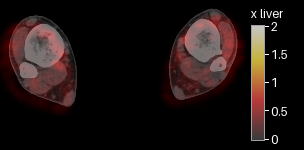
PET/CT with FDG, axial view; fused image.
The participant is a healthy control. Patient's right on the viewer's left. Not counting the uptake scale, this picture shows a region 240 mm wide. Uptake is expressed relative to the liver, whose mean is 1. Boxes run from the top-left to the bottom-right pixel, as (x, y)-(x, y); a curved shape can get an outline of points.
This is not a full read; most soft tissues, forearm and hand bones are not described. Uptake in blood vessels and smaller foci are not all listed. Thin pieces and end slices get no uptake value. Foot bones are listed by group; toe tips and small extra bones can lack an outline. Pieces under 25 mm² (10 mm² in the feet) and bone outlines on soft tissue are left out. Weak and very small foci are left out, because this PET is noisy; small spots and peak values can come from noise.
Lower legs.
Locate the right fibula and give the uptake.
At (20, 61)-(37, 78); mean uptake 0.1 times the liver's.
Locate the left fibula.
At (210, 56)-(225, 71).
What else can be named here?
Right tibia: (24, 24)-(64, 67); mean uptake 0.2 times the liver's
Left tibia: (184, 19)-(221, 62); mean uptake 0.1 times the liver's